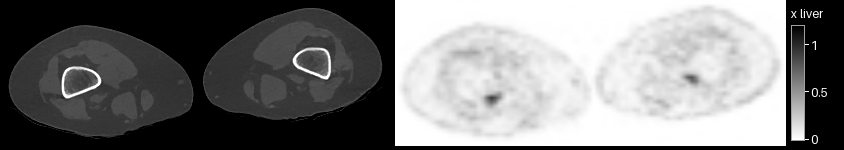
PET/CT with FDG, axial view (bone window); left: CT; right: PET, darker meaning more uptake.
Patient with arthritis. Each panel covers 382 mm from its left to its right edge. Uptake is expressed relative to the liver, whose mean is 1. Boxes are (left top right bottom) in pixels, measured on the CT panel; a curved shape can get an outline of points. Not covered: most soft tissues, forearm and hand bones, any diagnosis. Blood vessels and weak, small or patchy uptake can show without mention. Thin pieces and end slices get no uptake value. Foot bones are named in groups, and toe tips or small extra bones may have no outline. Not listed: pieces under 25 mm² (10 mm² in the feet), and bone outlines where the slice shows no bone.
Thigh level.
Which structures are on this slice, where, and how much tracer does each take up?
Left femur (293 47 332 78): mean uptake 0.1 times the liver's. Right femur (61 65 101 98): mean uptake 0.1 times the liver's.